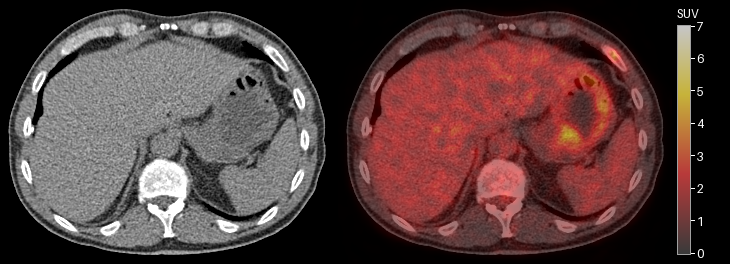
PET/CT with FDG, axial slice; left: CT; right: fused PET/CT.
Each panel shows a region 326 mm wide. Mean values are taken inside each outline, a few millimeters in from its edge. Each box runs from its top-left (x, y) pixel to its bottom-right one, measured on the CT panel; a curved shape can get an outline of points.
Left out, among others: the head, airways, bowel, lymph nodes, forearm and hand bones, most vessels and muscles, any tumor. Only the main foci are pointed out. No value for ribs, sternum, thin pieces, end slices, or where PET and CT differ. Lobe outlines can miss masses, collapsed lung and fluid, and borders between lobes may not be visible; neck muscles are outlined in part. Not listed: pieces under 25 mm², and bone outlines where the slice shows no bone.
Abdomen.
Liver (30, 41) to (246, 221): SUVmean about 2.0. Left lower lobe at (216, 212) to (234, 218). The right middle lobe is at (33, 95) to (42, 121) and (52, 61) to (66, 74). Left upper lobe at (252, 50) to (265, 57). The spleen is at (220, 119) to (299, 214), SUVmean about 1.7, similar to the liver. Stomach, (184, 67) to (279, 161), SUVmean about 2.1; within 1 cm of its outline or inside it: peak SUV 4.9 in this picture. Aorta, (150, 133) to (177, 157), SUVmean about 1.7, similar to the liver. Left deep back muscles, (173, 212) to (222, 240), SUVmean about 0.8. Right deep back muscles, (115, 212) to (162, 241), SUVmean about 0.6. The vertebrae (parts of two levels) are at (140, 161) to (186, 207) and (147, 204) to (157, 211) and (152, 208) to (180, 237). Right ribs at (33, 71) to (45, 90) and (24, 118) to (32, 135) and (21, 161) to (31, 181) and (53, 215) to (74, 229) and (101, 222) to (119, 234). Left ribs at (266, 47) to (286, 69) and (293, 88) to (303, 107) and (301, 130) to (308, 147) and (292, 170) to (303, 189) and (258, 207) to (277, 223) and (218, 221) to (237, 231).